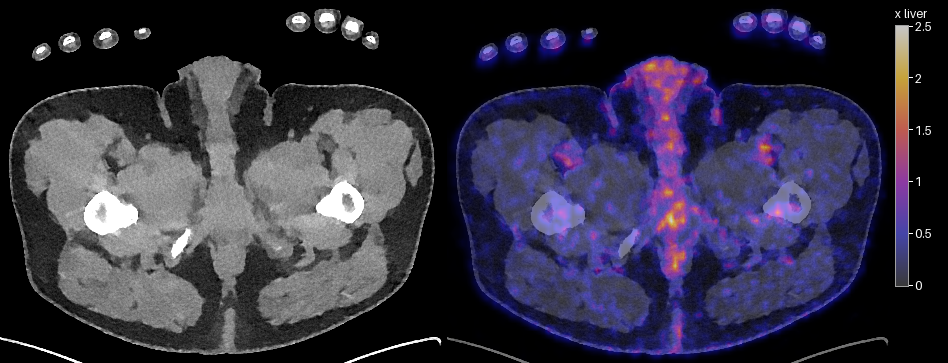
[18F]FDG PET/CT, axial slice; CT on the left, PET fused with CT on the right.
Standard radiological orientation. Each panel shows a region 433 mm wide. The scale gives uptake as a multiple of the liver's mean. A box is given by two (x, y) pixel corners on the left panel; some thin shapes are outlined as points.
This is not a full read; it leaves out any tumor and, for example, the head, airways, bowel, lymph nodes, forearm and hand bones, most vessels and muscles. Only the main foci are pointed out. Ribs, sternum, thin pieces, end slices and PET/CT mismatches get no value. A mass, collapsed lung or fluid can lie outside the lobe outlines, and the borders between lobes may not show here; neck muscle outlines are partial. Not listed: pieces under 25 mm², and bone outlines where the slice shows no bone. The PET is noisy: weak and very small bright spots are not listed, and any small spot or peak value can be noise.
The slice passes through the pelvis.
[{"structure": "left gluteus maximus", "location": "(264, 238)-(383, 322)", "uptake": "mean uptake 0.3 times the liver's"}, {"structure": "right gluteus maximus", "location": "(62, 249)-(198, 326)", "uptake": "mean uptake 0.2 times the liver's"}, {"structure": "right ischium", "location": "(170, 231)-(189, 258)"}, {"structure": "left femur", "location": "(316, 180)-(364, 222)", "uptake": "mean uptake 0.4 times the liver's"}, {"structure": "right femur", "location": "(84, 189)-(136, 235)", "uptake": "mean uptake 0.5 times the liver's"}]